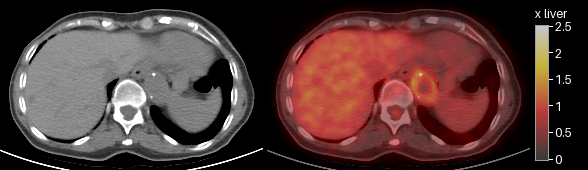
PET/CT with FDG, transverse slice; CT on the left, PET fused with CT on the right.
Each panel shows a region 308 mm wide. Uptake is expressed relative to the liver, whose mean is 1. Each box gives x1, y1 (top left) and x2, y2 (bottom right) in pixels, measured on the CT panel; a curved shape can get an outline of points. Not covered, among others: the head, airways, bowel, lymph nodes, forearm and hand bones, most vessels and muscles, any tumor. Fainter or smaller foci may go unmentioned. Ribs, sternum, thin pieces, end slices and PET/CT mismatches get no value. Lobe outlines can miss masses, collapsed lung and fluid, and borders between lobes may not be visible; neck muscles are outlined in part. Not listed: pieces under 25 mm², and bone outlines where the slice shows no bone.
Lower chest and upper abdomen.
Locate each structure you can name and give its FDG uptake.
Liver, x1=26 y1=31 x2=145 y2=138, mean uptake on this slice 1.0 times the whole liver's mean. The left lower lobe is at outline 221,60 228,63 232,86 228,113 220,129 210,139 200,143 179,143 157,125 151,108 159,109 169,121 184,131 194,133 205,130 215,121 220,111 220,90 213,84 211,71. Right lower lobe: x1=107 y1=80 x2=115 y2=95. Spleen, x1=169 y1=95 x2=216 y2=129, mean uptake 0.7 times the liver's. Stomach: x1=176 y1=78 x2=183 y2=86. Myocardium: x1=180 y1=44 x2=213 y2=74. The left ventricle is at x1=197 y1=53 x2=203 y2=59. The right ventricle is at x1=147 y1=33 x2=199 y2=62, mean uptake 0.6 times the liver's. The aorta is at x1=144 y1=73 x2=169 y2=104, mean uptake 0.8 times the liver's. Inferior vena cava at x1=110 y1=71 x2=120 y2=76. Left deep back muscles x1=132 y1=127 x2=171 y2=151: mean uptake 0.3 times the liver's. The right deep back muscles are at x1=87 y1=124 x2=122 y2=148, mean uptake 0.3 times the liver's. Vertebrae (parts of three levels): x1=112 y1=80 x2=144 y2=116 and x1=135 y1=111 x2=141 y2=117 and x1=114 y1=117 x2=142 y2=132 and x1=123 y1=140 x2=130 y2=144. The right ribs are at x1=26 y1=47 x2=35 y2=61 and x1=20 y1=74 x2=25 y2=88 and x1=19 y1=98 x2=25 y2=113 and x1=32 y1=127 x2=46 y2=140 and x1=75 y1=137 x2=88 y2=144. The left ribs are at x1=199 y1=30 x2=219 y2=44 and x1=230 y1=64 x2=237 y2=78 and x1=231 y1=89 x2=236 y2=105 and x1=223 y1=116 x2=231 y2=129 and x1=164 y1=135 x2=175 y2=144 and x1=193 y1=141 x2=210 y2=149.